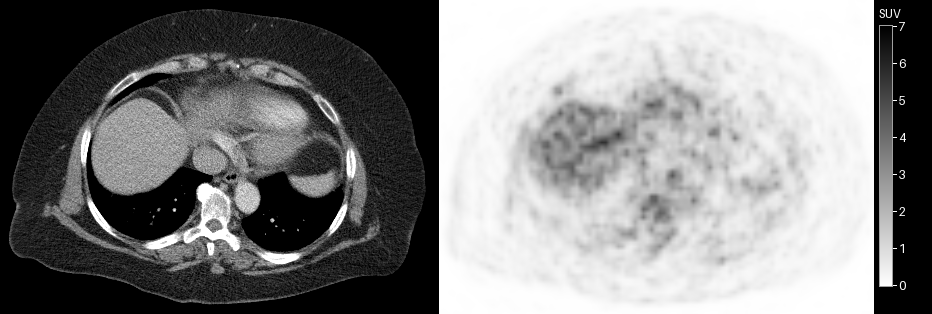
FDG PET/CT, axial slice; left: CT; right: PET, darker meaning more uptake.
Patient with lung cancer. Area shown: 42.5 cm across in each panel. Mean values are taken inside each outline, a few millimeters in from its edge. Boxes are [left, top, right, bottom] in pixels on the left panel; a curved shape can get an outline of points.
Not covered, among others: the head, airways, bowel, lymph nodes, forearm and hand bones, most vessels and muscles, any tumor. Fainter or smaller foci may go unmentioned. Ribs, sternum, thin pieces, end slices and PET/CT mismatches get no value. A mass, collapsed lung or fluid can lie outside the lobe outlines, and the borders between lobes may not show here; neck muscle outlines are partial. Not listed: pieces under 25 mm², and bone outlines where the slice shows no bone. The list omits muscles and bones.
Lower chest and upper abdomen.
Liver, [92, 99, 204, 193] and [216, 97, 228, 111], mean SUV 3.1. Lower lobe of the left lung [242, 174, 341, 251]: mean SUV 0.9. Lower lobe of the right lung [87, 160, 211, 239]: mean SUV 1.0. The middle lobe of the right lung is at outline 155,74 166,74 166,76 156,79 151,84 141,85 115,101 116,97 125,89 140,82 145,77. The spleen is at [293, 172, 334, 194], mean SUV 1.9. Heart muscle, [245, 120, 305, 170], mean SUV 1.6. Right atrium: [210, 132, 220, 141]. Right ventricle, [230, 99, 300, 125], mean SUV 1.5. The aorta is at [235, 182, 260, 213], mean SUV 2.1. The IVC is at [193, 146, 226, 173], mean SUV 1.8.